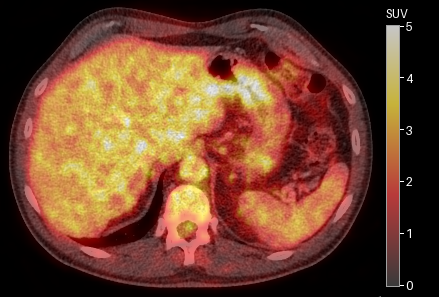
[18F]FDG PET/CT, axial view; PET fused with CT.
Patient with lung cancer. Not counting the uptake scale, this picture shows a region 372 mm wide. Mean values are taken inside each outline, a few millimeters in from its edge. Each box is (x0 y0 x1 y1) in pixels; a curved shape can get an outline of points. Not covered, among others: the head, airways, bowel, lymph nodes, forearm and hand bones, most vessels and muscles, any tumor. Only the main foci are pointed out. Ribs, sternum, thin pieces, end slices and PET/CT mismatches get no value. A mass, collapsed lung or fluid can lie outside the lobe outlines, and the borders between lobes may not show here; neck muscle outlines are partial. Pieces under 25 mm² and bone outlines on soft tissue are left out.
Lower chest and upper abdomen.
| Structure | Location | Uptake |
|---|---|---|
| liver | (28 34 224 237) | SUVmean about 3.1 |
| right lower lobe | outline 160,181 161,204 156,220 144,235 110,246 81,243 81,239 105,238 141,221 151,209 | - |
| spleen | (240 162 348 247) | SUVmean about 2.5 |
| stomach | (206 51 290 178) | SUVmean about 2.9; within 1 cm of its outline or inside it: peak over SUV 5, where the scale ends |
| aorta | (178 156 207 181) | SUVmean about 3.3 |
| inferior vena cava | (143 144 162 161) | SUVmean about 3.2 |
| portal and splenic vein | (285 184 294 201) and (297 185 313 190) and (148 90 157 100) | - |
| left deep back muscles | (195 244 262 274) | SUVmean about 0.9 |
| right deep back muscles | (115 242 182 272) | SUVmean about 0.8 |
| vertebrae (parts of two levels) | (165 185 210 249) and outline 177,236 186,242 194,241 197,238 207,241 196,245 191,253 193,261 185,264 185,250 177,244 172,246 172,239 | SUVmean about 3.2 |
| right ribs | (35 78 47 93) and (25 118 31 135) and (25 185 39 210) and (155 219 165 235) and (80 247 108 257) | - |
| left ribs | (343 85 354 101) and (352 130 359 152) and (335 194 351 220) and (211 219 216 229) and (269 251 293 258) | - |